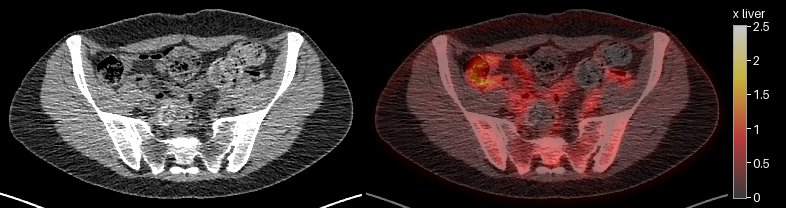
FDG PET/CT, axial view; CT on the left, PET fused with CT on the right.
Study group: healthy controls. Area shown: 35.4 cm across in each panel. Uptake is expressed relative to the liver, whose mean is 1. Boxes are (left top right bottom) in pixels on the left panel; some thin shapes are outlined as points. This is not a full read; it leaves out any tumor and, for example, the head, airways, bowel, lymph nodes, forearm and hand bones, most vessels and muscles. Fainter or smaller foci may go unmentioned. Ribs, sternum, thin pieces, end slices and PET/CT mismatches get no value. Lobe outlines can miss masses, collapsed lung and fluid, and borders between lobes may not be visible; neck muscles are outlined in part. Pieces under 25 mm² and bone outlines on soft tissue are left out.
Pelvic level.
[{"structure": "left iliac artery", "location": "(226 85 231 92)"}, {"structure": "right iliac artery", "location": "(143 88 148 95)"}, {"structure": "left iliac vein", "location": "(218 93 231 107)"}, {"structure": "right iliac vein", "location": "(143 96 149 103)"}, {"structure": "left paraspinal muscles", "location": "(197 172 208 178)"}, {"structure": "right paraspinal muscles", "location": "(158 170 182 180)"}, {"structure": "left gluteus maximus", "location": "outline 292,132 297,132 296,138 282,154 261,164 259,168 247,169 255,156 271,149 281,138", "uptake": "about 0.2 x liver"}, {"structure": "right gluteus maximus", "location": "outline 58,125 116,159 131,175 120,174 75,148 61,137", "uptake": "about 0.2 x liver"}, {"structure": "left gluteus medius", "location": "outline 307,55 316,59 319,68 320,95 316,106 286,129 271,146 257,151 258,133 267,116 300,80", "uptake": "about 0.2 x liver"}, {"structure": "right gluteus medius", "location": "outline 52,62 59,67 60,78 71,97 85,107 105,130 113,142 113,152 101,151 46,111 41,88 44,73", "uptake": "about 0.2 x liver"}, {"structure": "left gluteus minimus", "location": "(292 67 302 86)"}, {"structure": "right gluteus minimus", "location": "outline 64,52 68,55 72,78 85,99 85,103 75,97 64,83 61,71"}, {"structure": "left iliopsoas muscle", "location": "(230 45 288 111)", "uptake": "about 0.2 x liver"}, {"structure": "right iliopsoas muscle", "location": "(84 64 142 112)", "uptake": "about 0.3 x liver"}, {"structure": "left iliac bone", "location": "outline 292,32 299,33 303,39 297,52 293,78 263,116 245,163 236,172 227,172 227,158 234,151 240,124 238,118 257,112 268,104 286,77 289,66 287,35", "uptake": "about 0.6 x liver"}, {"structure": "right iliac bone", "location": "outline 75,35 80,38 80,63 89,94 106,112 131,119 129,126 139,149 139,169 124,163 106,125 78,87 66,43 70,36", "uptake": "about 0.6 x liver"}, {"structure": "sacrum", "location": "(130 116 239 172)", "uptake": "about 0.6 x liver"}]